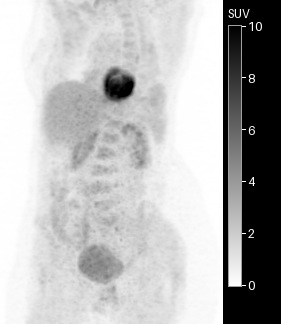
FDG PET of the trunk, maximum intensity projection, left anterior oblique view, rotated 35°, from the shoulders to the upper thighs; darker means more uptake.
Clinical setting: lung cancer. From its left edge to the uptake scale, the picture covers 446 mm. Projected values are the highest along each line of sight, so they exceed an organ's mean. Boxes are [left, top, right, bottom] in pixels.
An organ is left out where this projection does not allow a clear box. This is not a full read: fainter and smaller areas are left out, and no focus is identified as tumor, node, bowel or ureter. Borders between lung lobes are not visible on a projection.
| Structure | Location | Uptake |
|---|---|---|
| heart | [79, 65, 136, 106] | peak above SUV 10, the top of the scale |
| left kidney | [117, 121, 153, 174] | peak SUV 4.9 in this picture |
| right kidney | [64, 126, 104, 174] | peak SUV 4.9 in this picture |
| urinary bladder | [76, 244, 126, 285] | peak SUV 5.4 in this picture |